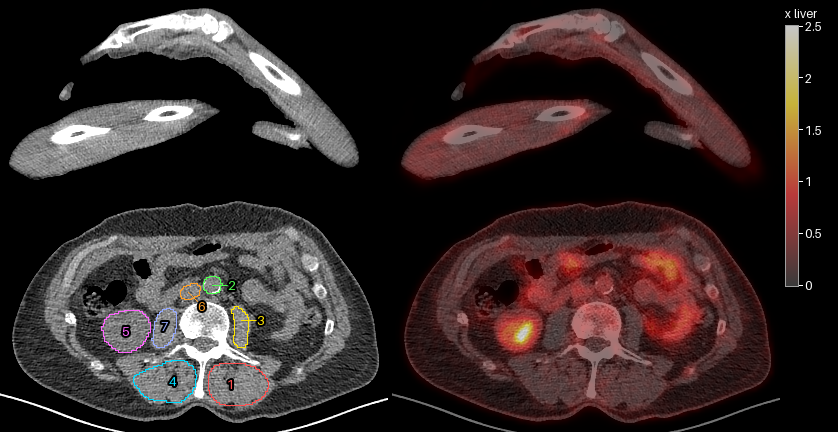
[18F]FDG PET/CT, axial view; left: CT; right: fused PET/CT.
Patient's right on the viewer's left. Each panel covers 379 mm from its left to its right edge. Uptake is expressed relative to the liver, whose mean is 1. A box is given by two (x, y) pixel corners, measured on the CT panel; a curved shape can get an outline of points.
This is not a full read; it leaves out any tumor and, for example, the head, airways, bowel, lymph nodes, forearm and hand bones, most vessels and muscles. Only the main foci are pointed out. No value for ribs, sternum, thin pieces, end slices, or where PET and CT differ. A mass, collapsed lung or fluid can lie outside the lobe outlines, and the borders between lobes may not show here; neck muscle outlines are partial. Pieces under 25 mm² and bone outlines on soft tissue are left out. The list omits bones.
The slice passes through the abdomen.
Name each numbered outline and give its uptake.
1: left deep back muscles, mean uptake 0.2 times the liver's
2: aorta, mean uptake 0.6 times the liver's
3: left psoas, mean uptake 0.2 times the liver's
4: right deep back muscles, mean uptake 0.2 times the liver's
5: right kidney, mean uptake 1.2 times the liver's
6: inferior vena cava, mean uptake 0.7 times the liver's
7: right psoas, mean uptake 0.1 times the liver's
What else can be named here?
Left kidney: (278, 346)-(285, 352)
Increased uptake in or close to the right kidney lies at (125, 326)-(136, 341); peak above 2.5 times the liver's mean, the top of the scale.